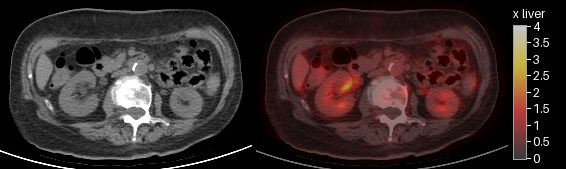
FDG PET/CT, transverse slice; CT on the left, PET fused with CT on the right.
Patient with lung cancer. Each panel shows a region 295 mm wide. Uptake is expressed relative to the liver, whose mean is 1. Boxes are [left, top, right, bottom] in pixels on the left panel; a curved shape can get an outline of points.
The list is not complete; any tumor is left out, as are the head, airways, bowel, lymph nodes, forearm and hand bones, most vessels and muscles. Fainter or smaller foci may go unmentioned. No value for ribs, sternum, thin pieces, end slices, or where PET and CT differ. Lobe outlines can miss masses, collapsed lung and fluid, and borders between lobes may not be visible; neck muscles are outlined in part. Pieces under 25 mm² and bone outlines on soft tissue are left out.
Abdominal level.
| Structure | Location | Uptake |
|---|---|---|
| left kidney | [169, 87, 202, 117] | mean uptake 1.1 times the liver's |
| right kidney | [59, 70, 97, 115] | mean uptake 1.1 times the liver's |
| liver | [36, 55, 53, 88] | mean uptake on this slice 0.9 times the whole liver's mean |
| pancreas | [109, 59, 119, 65] | - |
| aorta | [132, 63, 146, 74] | - |
| inferior vena cava | [112, 72, 119, 76] | - |
| left deep back muscles | [138, 124, 185, 142] | mean uptake 0.3 times the liver's |
| right deep back muscles | [85, 125, 131, 143] | mean uptake 0.3 times the liver's |
| left psoas | [155, 94, 160, 112] | - |
| right psoas | [103, 92, 113, 115] | - |
| vertebra | outline 130,81 139,81 149,87 150,104 147,112 152,118 166,123 139,123 134,140 133,125 125,121 124,117 138,120 146,111 140,106 125,107 118,102 119,92 | mean uptake 0.7 times the liver's |
| right rib | [46, 101, 51, 109] | - |
Increased uptake in or close to the right kidney lies at [86, 82, 96, 90]; peak uptake 2.7 times the liver's mean.